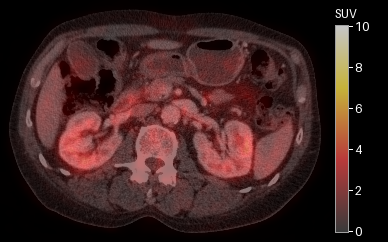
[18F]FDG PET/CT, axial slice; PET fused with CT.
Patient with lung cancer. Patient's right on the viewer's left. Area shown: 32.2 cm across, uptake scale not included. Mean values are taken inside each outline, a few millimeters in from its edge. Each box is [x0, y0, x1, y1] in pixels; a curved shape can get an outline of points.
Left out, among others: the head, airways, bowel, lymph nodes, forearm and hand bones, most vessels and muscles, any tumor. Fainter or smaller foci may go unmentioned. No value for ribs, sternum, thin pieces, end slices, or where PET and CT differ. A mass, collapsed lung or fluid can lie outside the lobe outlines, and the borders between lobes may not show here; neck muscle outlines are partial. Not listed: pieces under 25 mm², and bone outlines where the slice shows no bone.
Abdomen.
Structures:
Gallbladder: [68, 42, 98, 75]; mean SUV 1.4
Left kidney: [193, 120, 252, 176]; mean SUV 2.7
Right kidney: [59, 111, 121, 169]; mean SUV 3.0
Liver: [36, 65, 62, 147] and [148, 39, 179, 49]
Pancreas: [142, 74, 181, 101]; mean SUV 2.0
Spleen: [254, 122, 292, 178]; mean SUV 1.8
Stomach with its contents: [140, 37, 246, 84]; mean SUV 1.1
Aorta: [162, 105, 179, 122]; mean SUV 2.1
IVC: [131, 103, 152, 116]
Left paraspinal muscles: [159, 179, 233, 213]; mean SUV 0.8
Right paraspinal muscles: [73, 173, 144, 209]; mean SUV 0.6
Left psoas muscle: [179, 139, 195, 169]
Right psoas muscle: [116, 133, 132, 161]; mean SUV 0.9
Vertebrae (parts of two levels): [115, 125, 176, 185] and [139, 173, 147, 181] and [159, 174, 166, 182]; mean SUV 2.2
Right ribs: [31, 79, 39, 85] and [27, 110, 32, 125] and [39, 154, 47, 165]
Left ribs: [296, 128, 301, 142] and [268, 173, 278, 184] and [240, 187, 250, 192]
Increased uptake in or close to the left kidney lies at [244, 141, 247, 151]; SUV up to 4.2 here.